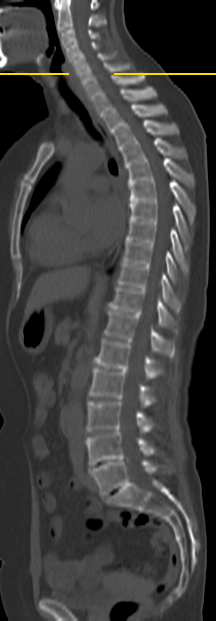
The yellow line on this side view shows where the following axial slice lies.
Level: C6.
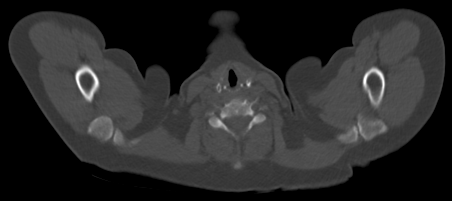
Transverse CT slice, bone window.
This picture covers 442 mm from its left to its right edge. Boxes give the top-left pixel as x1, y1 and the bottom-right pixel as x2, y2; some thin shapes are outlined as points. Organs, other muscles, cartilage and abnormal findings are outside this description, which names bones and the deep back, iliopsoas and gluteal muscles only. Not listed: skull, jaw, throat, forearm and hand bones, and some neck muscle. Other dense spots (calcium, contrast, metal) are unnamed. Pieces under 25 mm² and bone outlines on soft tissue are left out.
C6 vertebra: x1=221 y1=100 x2=257 y2=117 and x1=207 y1=112 x2=213 y2=116. Part of C7 at x1=208 y1=117 x2=229 y2=131 and x1=250 y1=115 x2=264 y2=123. The left clavicle is at x1=338 y1=126 x2=359 y2=141. The right clavicle is at x1=113 y1=130 x2=125 y2=144 and x1=128 y1=138 x2=139 y2=144. Left humerus: x1=362 y1=66 x2=384 y2=109. Right humerus at x1=75 y1=64 x2=99 y2=103. Left scapula at x1=357 y1=114 x2=386 y2=139. Right scapula: x1=88 y1=117 x2=113 y2=140. Left deep back muscles (part): x1=245 y1=130 x2=269 y2=157. Right deep back muscles (part) at x1=202 y1=132 x2=230 y2=157.